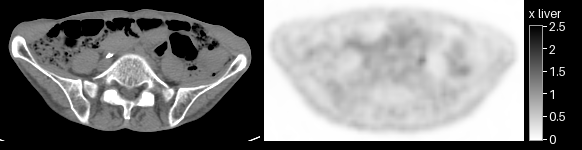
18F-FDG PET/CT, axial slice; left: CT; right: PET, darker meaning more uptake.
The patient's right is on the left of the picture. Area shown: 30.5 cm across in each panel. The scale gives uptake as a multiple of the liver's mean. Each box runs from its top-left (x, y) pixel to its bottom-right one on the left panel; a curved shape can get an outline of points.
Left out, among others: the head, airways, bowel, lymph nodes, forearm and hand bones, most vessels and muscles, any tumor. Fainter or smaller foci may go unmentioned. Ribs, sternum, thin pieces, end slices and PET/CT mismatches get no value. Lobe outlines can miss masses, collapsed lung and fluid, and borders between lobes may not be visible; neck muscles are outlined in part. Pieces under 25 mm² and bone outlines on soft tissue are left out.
Pelvis.
Structures:
- Left common iliac artery: (136, 44) to (142, 49)
- Right iliac artery: (105, 41) to (124, 57)
- Left iliac vein: (130, 48) to (144, 56)
- Right iliac vein: (98, 59) to (108, 70)
- Left paraspinal muscles: (133, 108) to (165, 129); about 0.4 x liver
- Right paraspinal muscles: (92, 102) to (121, 128); about 0.4 x liver
- Right gluteus maximus: (64, 111) to (69, 116)
- Left gluteus medius: outline (231, 78) (232, 82) (225, 89) (196, 111) (190, 112) (192, 105) (201, 96)
- Right gluteus medius: outline (23, 62) (53, 82) (66, 98) (67, 104) (59, 103) (23, 67)
- Left psoas muscle: (160, 56) to (185, 79); about 0.3 x liver
- Left iliopsoas muscle: (184, 81) to (198, 85)
- Right psoas muscle: (71, 49) to (99, 71); about 0.4 x liver
- Right iliacus muscle: (38, 60) to (71, 76)
- Left iliac bone: outline (240, 54) (245, 57) (243, 68) (200, 94) (183, 117) (171, 126) (169, 113) (179, 89) (214, 83); about 0.6 x liver
- Right iliac bone: outline (16, 36) (24, 40) (33, 59) (46, 70) (66, 79) (80, 81) (81, 93) (89, 104) (86, 123) (75, 114) (66, 94) (55, 81) (28, 61) (13, 54) (12, 41); about 0.6 x liver
- Sacrum: (84, 81) to (96, 96) and (165, 90) to (172, 98)
- Vertebra: (98, 55) to (168, 92) and outline (115, 95) (131, 102) (136, 102) (144, 97) (148, 104) (133, 105) (129, 110) (129, 117) (125, 118) (124, 107) (121, 104) (110, 103) (107, 100); about 0.7 x liver